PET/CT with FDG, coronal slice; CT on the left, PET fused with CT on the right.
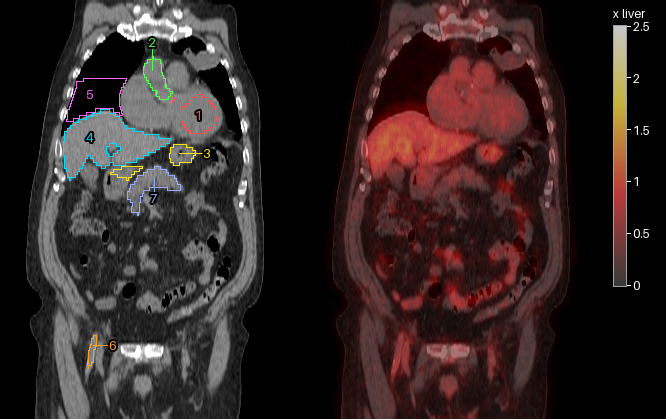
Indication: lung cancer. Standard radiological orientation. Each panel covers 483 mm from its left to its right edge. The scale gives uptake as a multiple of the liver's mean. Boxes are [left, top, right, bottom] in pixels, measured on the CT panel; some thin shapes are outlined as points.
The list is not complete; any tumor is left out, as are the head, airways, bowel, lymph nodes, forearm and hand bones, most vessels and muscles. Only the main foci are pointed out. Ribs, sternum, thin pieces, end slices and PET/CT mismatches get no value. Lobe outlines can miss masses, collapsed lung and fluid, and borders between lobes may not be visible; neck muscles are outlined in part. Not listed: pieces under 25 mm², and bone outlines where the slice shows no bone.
The plane lies in the front part of the trunk.
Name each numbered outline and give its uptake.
1: left ventricle, mean uptake 0.6 times the liver's
2: aorta, mean uptake 0.7 times the liver's
3: stomach, mean uptake 0.9 times the liver's
4: liver, here 0.9 times the whole liver's mean
5: right middle lobe, mean uptake 0.2 times the liver's
6: right femoral artery
7: pancreas, mean uptake 0.4 times the liver's
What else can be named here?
Gallbladder: [80, 163, 98, 180]; mean uptake 0.4 times the liver's
Right lower lobe: [62, 122, 70, 133]
Left upper lobe: outline 220,63 223,66 223,71 226,72 232,91 240,133 235,133 233,128 229,127 220,100 214,96 210,84 199,74 199,72 210,72 211,69 216,69 and [173, 38, 204, 52]; mean uptake 0.2 times the liver's
Right upper lobe: [77, 34, 143, 80]; mean uptake 0.2 times the liver's
Myocardium: [168, 88, 223, 140]; mean uptake 0.5 times the liver's
Right atrium: [121, 75, 159, 127]; mean uptake 0.7 times the liver's
Right ventricle: [149, 103, 169, 130]
Left femoral vein: [183, 350, 188, 362]
Right femoral vein: [96, 341, 102, 359]
Portal and splenic vein: [110, 144, 115, 149]
Junction of the right ventricular outflow tract and the main pulmonary artery: [166, 63, 187, 90]; mean uptake 0.7 times the liver's
Right iliopsoas: [69, 325, 77, 340]
Left pubic bone near the pubic tubercle: [145, 344, 162, 359]
Right pubic bone near the pubic tubercle: [121, 344, 140, 359]; mean uptake 0.5 times the liver's
Left clavicle: [174, 13, 180, 18]
Right clavicle: [135, 6, 139, 12]
Sternum: [135, 16, 176, 40]
Right ribs: [97, 38, 104, 43] and [84, 50, 90, 58] and [73, 69, 79, 77] and [67, 88, 72, 96] and [61, 109, 66, 121] and [56, 141, 60, 155]
Left ribs: [207, 44, 213, 52] and [221, 59, 227, 68] and [230, 78, 235, 87] and [236, 97, 240, 108] and [241, 122, 246, 133] and [244, 150, 248, 162]